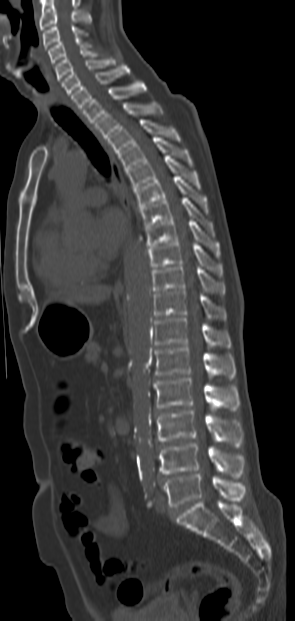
CT, curved sagittal reformat along the spine, bone window.
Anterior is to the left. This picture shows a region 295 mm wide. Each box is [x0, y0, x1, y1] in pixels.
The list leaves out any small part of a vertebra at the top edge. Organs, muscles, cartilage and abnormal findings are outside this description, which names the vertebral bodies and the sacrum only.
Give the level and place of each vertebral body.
The vertebral bodies shown are:
- C2: [39, 0, 57, 29] (cut by the top edge)
- C3: [43, 28, 60, 44]
- C4: [49, 45, 63, 59]
- C5: [56, 61, 69, 75]
- C6: [63, 75, 79, 90]
- C7: [72, 89, 89, 105]
- T1: [84, 101, 101, 120]
- T2: [98, 117, 115, 132]
- T3: [110, 130, 130, 149]
- T4: [120, 146, 144, 166]
- T5: [127, 164, 152, 184]
- T6: [137, 183, 163, 204]
- T7: [142, 204, 171, 224]
- T8: [147, 222, 175, 245]
- T9: [149, 244, 180, 266]
- T10: [152, 267, 183, 290]
- T11: [153, 292, 186, 314]
- T12: [155, 321, 187, 344]
- L1: [156, 348, 189, 374]
- L2: [155, 378, 191, 407]
- L3: [157, 411, 194, 440]
- L4: [160, 444, 197, 473]
- L5: [165, 474, 200, 505]
- Sacrum and coccyx: [176, 501, 272, 611]